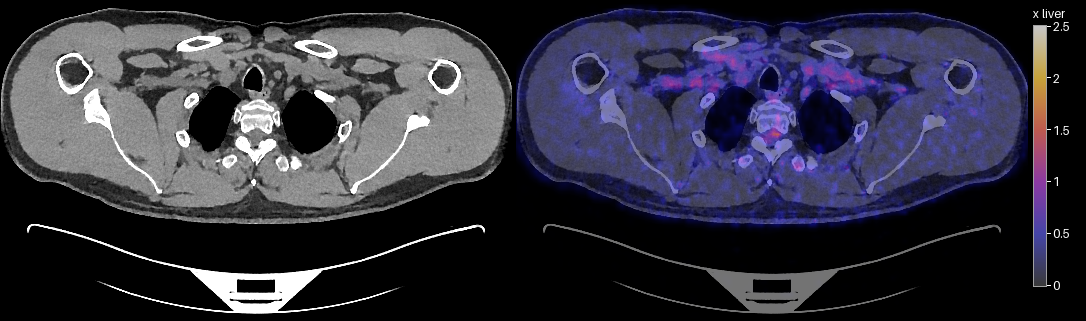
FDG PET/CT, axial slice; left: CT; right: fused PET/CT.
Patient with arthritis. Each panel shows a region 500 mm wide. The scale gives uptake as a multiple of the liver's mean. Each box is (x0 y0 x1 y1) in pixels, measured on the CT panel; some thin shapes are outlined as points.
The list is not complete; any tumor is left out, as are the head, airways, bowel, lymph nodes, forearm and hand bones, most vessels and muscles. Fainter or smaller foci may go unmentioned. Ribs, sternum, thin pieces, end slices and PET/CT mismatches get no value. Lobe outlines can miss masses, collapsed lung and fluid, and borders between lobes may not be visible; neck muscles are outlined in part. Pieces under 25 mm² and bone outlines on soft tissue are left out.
The slice passes through the thoracic inlet.
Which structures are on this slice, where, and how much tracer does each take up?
The left upper lobe is at (281 88 338 156), mean uptake 0.2 times the liver's. The right upper lobe is at (186 85 241 153), mean uptake 0.2 times the liver's. The left deep back muscles are at (260 156 287 187), mean uptake 0.3 times the liver's. The right deep back muscles are at (220 152 250 187), mean uptake 0.3 times the liver's. Left clavicle (281 39 335 57): mean uptake 0.2 times the liver's. Right clavicle (179 35 234 50): mean uptake 0.3 times the liver's. Left humerus (430 59 461 93): mean uptake 0.2 times the liver's. Right humerus, (55 53 91 93), mean uptake 0.2 times the liver's. The left scapula is at outline 411,116 427,117 429,123 423,129 408,133 403,146 389,163 372,178 362,182 357,192 353,192 351,190 356,183 372,176 398,150. The right scapula is at outline 90,94 94,94 95,104 108,114 112,135 123,155 149,176 160,193 146,176 126,163 108,130 89,124 86,113, mean uptake 0.3 times the liver's. Vertebrae (parts of three levels), (250 101 269 109) and (241 111 272 133) and (236 139 248 149) and (259 140 274 149) and (222 154 238 169) and (273 156 287 172), mean uptake 0.6 times the liver's. The right ribs are at (184 93 199 107) and (234 110 240 120) and (177 131 190 147). Left ribs: (315 90 334 101) and (274 112 279 125) and (337 122 350 142) and (290 159 302 168).